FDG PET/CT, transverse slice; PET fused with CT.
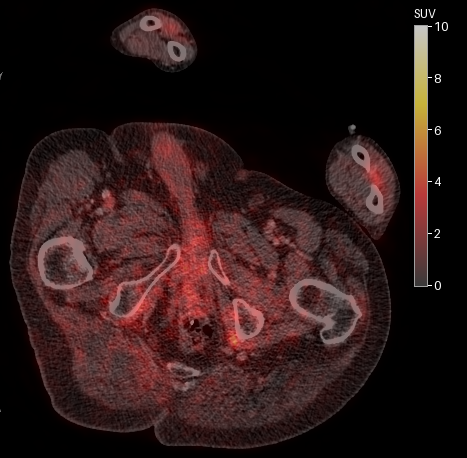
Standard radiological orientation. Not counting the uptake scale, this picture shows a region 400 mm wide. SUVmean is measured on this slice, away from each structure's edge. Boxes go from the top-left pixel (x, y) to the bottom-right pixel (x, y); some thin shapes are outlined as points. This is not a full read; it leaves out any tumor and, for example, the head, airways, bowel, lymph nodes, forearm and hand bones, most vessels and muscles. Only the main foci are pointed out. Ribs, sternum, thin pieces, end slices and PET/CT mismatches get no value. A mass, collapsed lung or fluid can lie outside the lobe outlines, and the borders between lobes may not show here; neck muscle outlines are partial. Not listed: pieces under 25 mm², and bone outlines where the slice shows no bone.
The slice passes through the pelvis.
Left gluteus maximus (185, 355) to (344, 426): SUVmean 0.7. Right gluteus maximus (51, 307) to (155, 406): SUVmean 1.2. Left iliopsoas (287, 255) to (307, 275): SUVmean 1.3. Left hip bone, (231, 298) to (264, 341) and (208, 250) to (229, 287), SUVmean 1.7. The right hip bone is at outline (173, 244) (179, 247) (178, 260) (150, 287) (135, 314) (130, 317) (111, 314) (110, 302) (120, 282) (136, 281) (149, 275) (164, 260) (165, 253), SUVmean 1.4. Coccyx or lowest sacrum: (167, 362) to (199, 389). Left femur (288, 278) to (361, 342): SUVmean 0.7. Right femur, (38, 236) to (92, 289), SUVmean 0.8.